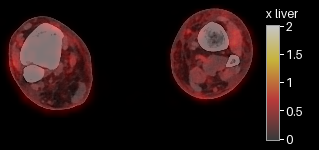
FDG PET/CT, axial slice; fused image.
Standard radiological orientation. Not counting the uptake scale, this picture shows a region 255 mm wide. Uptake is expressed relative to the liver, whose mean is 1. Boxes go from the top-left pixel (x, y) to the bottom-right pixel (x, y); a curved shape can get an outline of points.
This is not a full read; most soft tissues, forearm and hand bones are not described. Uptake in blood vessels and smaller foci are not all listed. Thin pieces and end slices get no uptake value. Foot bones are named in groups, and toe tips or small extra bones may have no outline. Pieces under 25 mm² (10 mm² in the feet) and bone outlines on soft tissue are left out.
Lower legs.
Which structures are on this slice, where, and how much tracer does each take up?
Structures:
- Left fibula: (227, 54) to (240, 67)
- Right fibula: (23, 63) to (43, 82); mean uptake 0.2 times the liver's
- Left tibia: (198, 22) to (229, 50); mean uptake 0.1 times the liver's
- Right tibia: (20, 23) to (63, 68); mean uptake 0.1 times the liver's